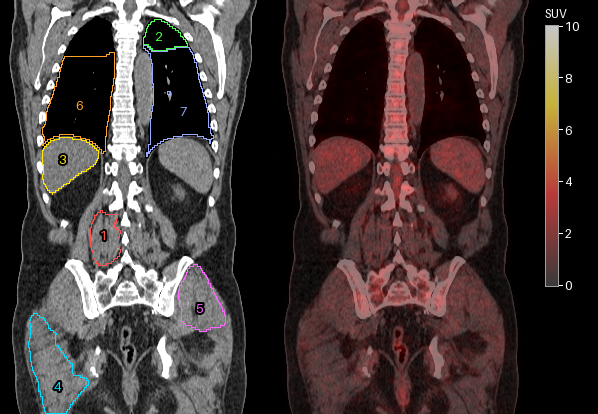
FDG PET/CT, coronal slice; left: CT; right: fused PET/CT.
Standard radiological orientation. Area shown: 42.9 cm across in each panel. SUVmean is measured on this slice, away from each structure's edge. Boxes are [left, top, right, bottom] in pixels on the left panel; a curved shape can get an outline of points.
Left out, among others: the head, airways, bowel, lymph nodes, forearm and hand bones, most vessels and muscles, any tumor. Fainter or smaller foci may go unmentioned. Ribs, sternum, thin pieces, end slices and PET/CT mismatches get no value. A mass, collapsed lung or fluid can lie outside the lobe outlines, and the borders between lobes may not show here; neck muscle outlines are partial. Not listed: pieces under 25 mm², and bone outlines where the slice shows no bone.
The plane lies in the back part of the trunk.
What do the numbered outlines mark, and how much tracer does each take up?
1: right deep back muscles, SUVmean 1.0
2: left upper lobe, SUVmean 0.5, well below the liver
3: liver, SUVmean 1.9
4: right gluteus maximus, SUVmean 0.8
5: left gluteus medius, SUVmean 1.1
6: right lower lobe, SUVmean 0.5, well below the liver
7: left lower lobe, SUVmean 0.5, well below the liver
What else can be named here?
Left kidney: [174, 185, 184, 199]
Right upper lobe: [64, 17, 113, 55]; SUVmean 0.4, well below the liver
Spleen: [158, 137, 213, 192]; SUVmean 1.9, similar to the liver
Aorta: [134, 52, 152, 126]; SUVmean 1.3, below the liver
Left deep back muscles: [130, 214, 158, 259]; SUVmean 1.0
Left gluteus maximus: outline 225,324 229,330 229,355 227,356 227,361 221,365 220,377 214,390 215,402 213,411 211,413 203,413 191,398 186,386 192,380 206,377 211,372 211,365 215,357 215,343 211,338 211,333; SUVmean 0.9
Right gluteus medius: [40, 268, 81, 325]; SUVmean 1.0
Left iliacus: [167, 272, 170, 274]
Left ilium: outline 183,257 189,257 193,261 187,266 182,278 175,287 171,314 164,316 157,310 160,294 165,283 175,278 179,260; SUVmean 1.7
Left hip bone: [157, 335, 170, 377]; SUVmean 1.1
Right ilium: [65, 259, 98, 317]; SUVmean 1.6
Right ischium: [90, 362, 97, 376]
Right hip bone: [95, 347, 99, 355]
Sacrum: [92, 270, 161, 312]; SUVmean 1.9
Left clavicle: [179, 0, 193, 5]
Left humerus: [215, 0, 224, 5]
Left scapula: outline 203,6 213,6 217,11 213,15 213,31 221,41 225,66 222,95 219,98 217,96 219,73 211,34 205,25 191,18 192,13 200,13; SUVmean 1.4
Right scapula: outline 54,6 57,6 59,7 59,8 61,9 62,11 69,11 69,14 68,14 67,16 62,16 61,18 57,18 56,20 55,20 53,22 52,25 50,26 48,30 48,33 45,37 45,40 44,41 44,46 43,47 43,61 42,62 42,65 39,69 39,74 38,75 38,80 39,81 39,87 38,87 37,89 36,89 34,84 37,78 37,75 38,74 38,71 40,68 40,66 42,65 42,47 43,46 43,39 48,29 48,26 51,21 51,11; SUVmean 1.1
Vertebrae (parts of 17 levels): [107, 0, 123, 5] and [136, 0, 154, 6] and [117, 6, 142, 23] and [115, 24, 137, 38] and [117, 39, 135, 53] and [117, 52, 135, 66] and [115, 67, 131, 81] and [114, 82, 131, 95] and [112, 97, 133, 110] and [112, 112, 133, 126] and [112, 127, 135, 141] and [112, 144, 135, 160] and [112, 163, 117, 173] and [129, 163, 135, 173] and [108, 182, 121, 209] and [128, 182, 141, 207] and [109, 200, 114, 211] and [134, 200, 139, 211] and [145, 204, 150, 211] and [121, 212, 129, 226] and [121, 232, 128, 244] and [121, 251, 131, 261] and [114, 264, 120, 271] and [132, 264, 139, 269]; SUVmean 2.4
Right ribs: outline 104,6 110,7 107,12 100,12 99,14 94,14 93,16 89,16 88,18 85,18 83,20 85,13 88,13 89,11 96,11 97,9 100,9 and [112, 21, 116, 27] and [68, 28, 76, 35] and [57, 45, 65, 53] and [52, 64, 58, 72] and [46, 81, 53, 89] and [42, 96, 49, 104] and [40, 112, 44, 123] and [37, 137, 42, 145] and [37, 163, 41, 171] and [105, 163, 109, 173] and [42, 193, 47, 201] and [61, 221, 66, 226]
Left ribs: outline 145,9 152,11 156,15 161,15 162,17 169,17 170,19 175,19 178,23 173,23 172,21 165,20 160,16 151,16 150,14 144,12 and [139, 24, 142, 31] and [184, 34, 192, 40] and [195, 54, 200, 63] and [199, 71, 206, 80] and [204, 90, 210, 96] and [208, 105, 214, 111] and [211, 120, 216, 130] and [211, 140, 217, 153] and [137, 146, 138, 151] and [136, 163, 141, 173] and [214, 169, 218, 177] and [209, 197, 213, 205]